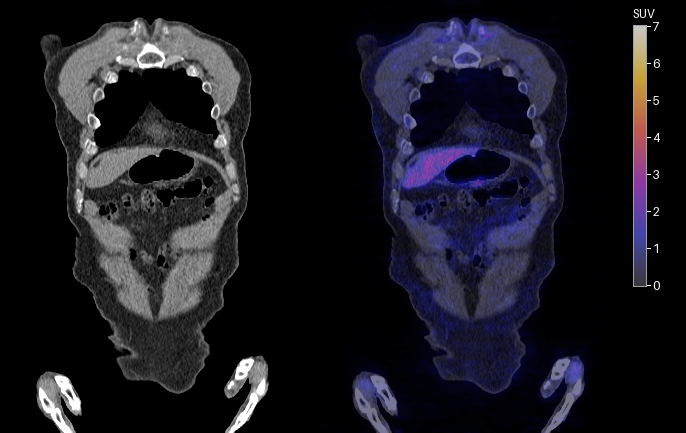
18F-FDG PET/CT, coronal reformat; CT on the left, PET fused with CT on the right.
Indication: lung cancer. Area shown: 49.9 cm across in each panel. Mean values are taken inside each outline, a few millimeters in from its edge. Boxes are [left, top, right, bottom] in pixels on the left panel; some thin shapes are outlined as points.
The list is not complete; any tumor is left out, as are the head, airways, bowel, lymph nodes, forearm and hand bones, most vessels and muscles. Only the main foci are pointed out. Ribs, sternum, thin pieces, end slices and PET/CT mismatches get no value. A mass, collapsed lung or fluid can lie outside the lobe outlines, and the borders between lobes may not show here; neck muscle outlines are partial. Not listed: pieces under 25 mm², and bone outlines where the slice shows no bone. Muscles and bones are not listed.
The plane lies in the front part of the trunk.
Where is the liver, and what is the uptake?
At [86, 148, 159, 188]; SUVmean 2.1.
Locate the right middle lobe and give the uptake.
At [96, 107, 142, 145]; SUVmean 0.2.
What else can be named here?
Stomach: [127, 148, 195, 183]; SUVmean 0.3
Left upper lobe: [143, 69, 217, 136]; SUVmean 0.3
Right upper lobe: [96, 73, 147, 108]; SUVmean 0.2